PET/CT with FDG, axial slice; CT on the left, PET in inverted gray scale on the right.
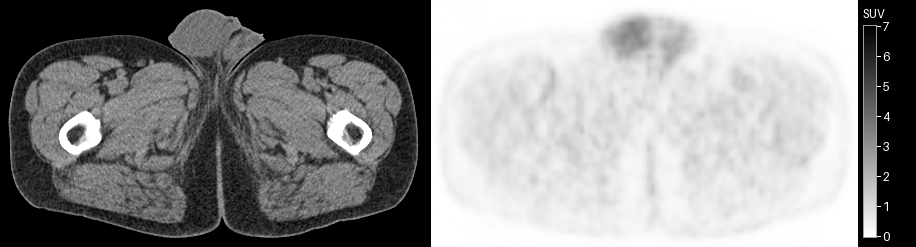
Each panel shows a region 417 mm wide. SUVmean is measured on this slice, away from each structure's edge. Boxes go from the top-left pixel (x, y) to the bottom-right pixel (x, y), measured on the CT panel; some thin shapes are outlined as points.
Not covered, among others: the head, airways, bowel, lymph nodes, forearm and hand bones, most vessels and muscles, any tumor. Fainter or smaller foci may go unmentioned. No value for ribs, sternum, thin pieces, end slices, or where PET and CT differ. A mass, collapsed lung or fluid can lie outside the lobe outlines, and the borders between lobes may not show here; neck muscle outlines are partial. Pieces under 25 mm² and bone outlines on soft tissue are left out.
Level of the upper thighs, below the pelvic bones.
| Structure | Location | Uptake |
|---|---|---|
| left gluteus maximus | (265, 163) to (369, 215) | SUVmean 0.6 |
| right gluteus maximus | (61, 163) to (181, 218) | SUVmean 0.7 |
| left femur | (328, 110) to (371, 154) | SUVmean 1.1 |
| right femur | (59, 111) to (101, 155) | SUVmean 0.8 |